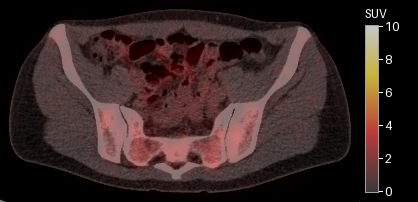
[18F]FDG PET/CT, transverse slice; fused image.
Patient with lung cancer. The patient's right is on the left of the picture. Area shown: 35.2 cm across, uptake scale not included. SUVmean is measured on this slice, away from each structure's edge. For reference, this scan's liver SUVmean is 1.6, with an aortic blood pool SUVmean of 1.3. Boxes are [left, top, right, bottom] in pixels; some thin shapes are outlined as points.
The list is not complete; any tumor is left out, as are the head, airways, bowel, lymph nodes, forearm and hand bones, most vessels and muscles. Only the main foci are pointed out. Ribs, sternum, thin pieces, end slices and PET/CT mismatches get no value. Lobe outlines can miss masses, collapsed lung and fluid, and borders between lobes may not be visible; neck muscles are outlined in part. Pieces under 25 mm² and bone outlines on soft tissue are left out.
Pelvic level.
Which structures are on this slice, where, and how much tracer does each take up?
Outlined structures:
Right iliac artery: [131, 70, 138, 78]
Left iliac vein: [211, 87, 225, 101]
Right iliac vein: [132, 79, 142, 92]
Left deep back muscles: [188, 170, 207, 178]
Right deep back muscles: [140, 167, 170, 180]
Left gluteus maximus: outline 306,121 315,121 318,129 315,140 307,148 242,174 225,175 226,169 247,161 263,144 293,132; SUVmean about 0.4
Right gluteus maximus: outline 46,121 56,122 87,142 103,161 127,167 133,172 133,177 94,168 55,146 43,131; SUVmean about 0.4
Left gluteus medius: [262, 55, 324, 137]; SUVmean about 0.6
Right gluteus medius: [34, 58, 94, 137]; SUVmean about 0.5
Left gluteus minimus: outline 305,45 310,49 310,58 304,74 292,88 271,101 274,93 281,89 296,71 300,53
Right gluteus minimus: outline 52,45 58,50 62,71 81,92 84,100 75,97 55,77 51,63
Left iliopsoas: [219, 39, 293, 101]; SUVmean about 0.5
Right iliopsoas: [72, 50, 133, 101]; SUVmean about 0.6
Left ilium: outline 299,28 308,29 309,36 300,49 294,74 266,101 254,149 232,162 226,140 233,109 236,104 259,100 272,87 286,67; SUVmean about 1.5
Right ilium: outline 55,25 63,26 71,60 85,87 103,103 119,106 125,123 125,143 119,150 117,162 98,153 94,107 64,71 60,48 49,34; SUVmean about 1.4
Sacrum: [121, 107, 231, 179]; SUVmean about 1.9